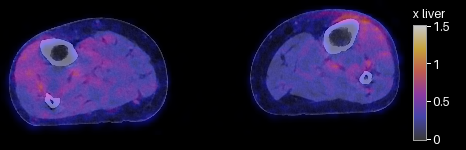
[18F]FDG PET/CT, axial view; PET fused with CT.
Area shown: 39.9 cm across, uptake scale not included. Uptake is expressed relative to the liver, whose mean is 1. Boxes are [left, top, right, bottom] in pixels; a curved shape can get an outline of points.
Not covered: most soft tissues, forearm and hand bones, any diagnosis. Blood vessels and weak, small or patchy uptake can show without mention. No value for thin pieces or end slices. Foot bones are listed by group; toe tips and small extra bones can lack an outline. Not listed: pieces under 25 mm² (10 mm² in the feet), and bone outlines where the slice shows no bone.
Lower legs.
[{"structure": "left fibula", "location": "[359, 70, 372, 83]"}, {"structure": "right fibula", "location": "[44, 94, 59, 106]"}, {"structure": "left tibia", "location": "[322, 18, 358, 53]", "uptake": "mean uptake 0.1 times the liver's"}, {"structure": "right tibia", "location": "[40, 37, 77, 66]", "uptake": "mean uptake 0.1 times the liver's"}]